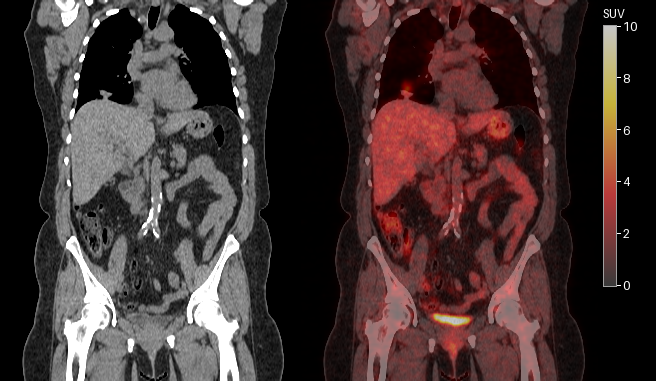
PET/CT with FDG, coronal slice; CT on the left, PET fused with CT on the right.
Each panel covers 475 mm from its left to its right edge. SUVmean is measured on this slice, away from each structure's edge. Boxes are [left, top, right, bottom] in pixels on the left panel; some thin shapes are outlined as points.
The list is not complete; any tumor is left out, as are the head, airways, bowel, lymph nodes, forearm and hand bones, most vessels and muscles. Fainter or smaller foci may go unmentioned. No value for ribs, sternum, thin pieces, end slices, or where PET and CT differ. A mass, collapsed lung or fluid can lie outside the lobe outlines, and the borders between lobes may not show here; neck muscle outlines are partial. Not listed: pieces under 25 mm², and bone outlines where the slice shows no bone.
The plane lies in the middle of the trunk.
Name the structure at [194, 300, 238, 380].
Left femur, SUVmean about 1.1.
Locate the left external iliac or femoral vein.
At [181, 287, 187, 296].
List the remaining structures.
Right ilium and acetabulum: outline 70,236 75,236 86,266 109,295 114,310 114,320 116,321 114,326 109,314 108,316 97,305 86,305 84,301 86,282 84,281 82,268 75,255 66,245; SUVmean about 1.6
Left iliac artery: [181, 280, 185, 286]
Left atrium: [142, 69, 176, 102]; SUVmean about 1.6
Right gluteus minimus: [68, 261, 83, 314]; SUVmean about 1.1
Left inferior pubic (ischiopubic) ramus: [166, 334, 174, 348]
Urinary bladder: [126, 313, 171, 326]; peak over SUV 10, where the scale ends
Right scapula: [61, 2, 78, 25] and [85, 0, 91, 5]; SUVmean about 1.3
Inferior vena cava: [136, 101, 153, 119] and [142, 201, 146, 213] and [139, 180, 143, 187]; SUVmean about 1.7
Left ventricle: [166, 84, 187, 104]; SUVmean about 1.6
Right iliopsoas: [84, 236, 126, 292]; SUVmean about 1.2
Right middle lobe: [79, 68, 129, 93]; SUVmean about 0.5
Aorta: [150, 156, 161, 219] and [154, 26, 173, 40]; SUVmean about 1.7
Left gluteus minimus: [219, 263, 233, 312]; SUVmean about 1.2
Left ilium and acetabulum: outline 231,233 238,247 224,259 215,287 217,299 203,301 196,309 194,307 191,310 191,322 188,322 187,306 191,295 206,281 213,268 219,262 225,245 225,238; SUVmean about 1.8
Pancreas: [172, 145, 185, 168] and [133, 178, 137, 183]; SUVmean about 2.2
Pulmonary artery: [140, 45, 174, 63]; SUVmean about 1.9
Left gluteus medius: [229, 251, 246, 311]; SUVmean about 1.1
Right gluteus medius: [54, 255, 73, 322]; SUVmean about 1.0
Left common iliac artery: [152, 221, 160, 237]
Right lower lobe: [76, 90, 96, 110] and [113, 92, 132, 102]
Right iliac artery: [119, 274, 123, 281]
Left upper lobe: [168, 6, 228, 91]; SUVmean about 0.7
Right external iliac vein: [117, 282, 121, 290]
Liver: [70, 99, 153, 204] and [164, 111, 198, 132]; SUVmean about 3.2
Right ribs: [106, 9, 118, 14] and [93, 19, 97, 25] and [84, 36, 87, 44] and [79, 54, 83, 61] and [74, 73, 78, 80] and [73, 88, 77, 97] and [70, 109, 73, 119] and [67, 135, 69, 142] and [64, 158, 67, 164] and [67, 180, 69, 185]
Right inferior pubic (ischiopubic) ramus: [127, 338, 132, 352]
Left iliopsoas: [177, 240, 222, 290]; SUVmean about 1.2
Stomach: [186, 113, 212, 138]; SUVmean about 3.3
Right common iliac artery: [136, 220, 151, 239]; SUVmean about 1.6
Right humerus: [55, 0, 74, 10]; SUVmean about 1.2
Myocardium: outline 180,81 186,81 193,88 196,98 195,104 185,110 169,110 164,106 164,103 167,105 182,105 188,100 186,92 178,85; SUVmean about 1.1
Right femur: [64, 304, 108, 380]; SUVmean about 1.2
Portal and splenic vein: [170, 161, 175, 168] and [117, 143, 121, 147]
Right upper lobe: [81, 9, 141, 72]; SUVmean about 0.7
Left lower lobe: [194, 68, 235, 112]; SUVmean about 0.6
Right atrium: [137, 92, 150, 104]; SUVmean about 1.1
Left ribs: [190, 8, 201, 14] and [209, 17, 214, 23] and [220, 32, 224, 38] and [225, 49, 230, 57] and [231, 68, 235, 74] and [233, 86, 237, 95] and [238, 107, 242, 117] and [243, 135, 245, 144] and [243, 160, 246, 166]
Left humerus: [233, 0, 252, 5]
There is a focus of increased uptake in the right lung field (peak SUV 4.8 in this picture), at [104, 86, 107, 91].